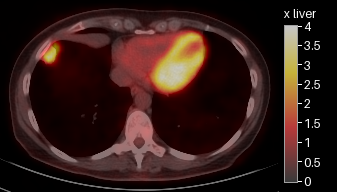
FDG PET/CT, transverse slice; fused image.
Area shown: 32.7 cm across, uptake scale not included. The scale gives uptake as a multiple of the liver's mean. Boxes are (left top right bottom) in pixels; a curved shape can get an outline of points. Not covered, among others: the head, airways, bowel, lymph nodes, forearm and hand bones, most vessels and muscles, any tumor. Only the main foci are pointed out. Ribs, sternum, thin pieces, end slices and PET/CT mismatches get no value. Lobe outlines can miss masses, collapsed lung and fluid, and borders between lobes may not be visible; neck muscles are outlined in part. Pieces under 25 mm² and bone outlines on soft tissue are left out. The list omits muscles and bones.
The slice passes through the chest.
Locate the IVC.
At (111 67 131 85).
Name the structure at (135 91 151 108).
Aorta, about 0.6 x liver.
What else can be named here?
Right ventricle: (123 32 186 70); about 1.0 x liver
Lower lobe of the right lung: (30 41 131 156); about 0.3 x liver
Middle lobe of the right lung: (81 29 102 31)
Left ventricle: (157 38 200 85); about 2.9 x liver
Lower lobe of the left lung: (153 43 250 153); about 0.3 x liver
Right atrium: (115 51 142 78); about 1.0 x liver
Heart muscle: outline 187,33 197,34 204,43 202,66 195,78 183,89 171,93 159,91 149,81 148,70 170,46; up to 3.4 x liver
Upper lobe of the left lung: (204 32 229 57)
A focus of increased uptake lies in the chest, right of the midline, next to the lower lobe of the right lung and a right rib, at (42 41 60 63); up to 3.5 x liver.